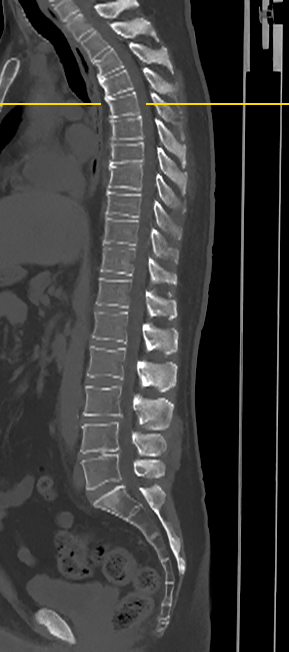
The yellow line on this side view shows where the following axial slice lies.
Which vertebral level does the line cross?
The line crosses the T5 vertebral body.
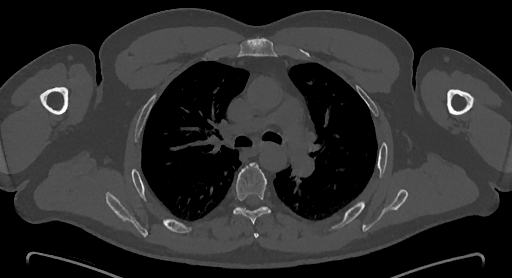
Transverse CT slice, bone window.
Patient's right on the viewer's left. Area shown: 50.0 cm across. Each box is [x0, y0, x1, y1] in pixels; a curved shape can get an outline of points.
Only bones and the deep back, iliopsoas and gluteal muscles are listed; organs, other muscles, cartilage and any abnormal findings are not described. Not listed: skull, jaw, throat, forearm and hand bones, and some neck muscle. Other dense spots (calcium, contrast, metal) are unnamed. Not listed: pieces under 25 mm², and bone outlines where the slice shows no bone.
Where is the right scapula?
Outline 107,194 119,200 132,218 145,229 145,236 141,235 134,225 116,215 107,204.
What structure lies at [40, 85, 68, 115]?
Right humerus.
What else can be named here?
Left paraspinal muscles: [258, 217, 293, 240]
Right paraspinal muscles: [214, 217, 250, 239]
Left rib 4: [377, 143, 387, 177]
Left rib 5: [331, 203, 364, 228]
T5: [235, 165, 264, 201] and [233, 208, 269, 224]
Right rib 4: [132, 169, 146, 200]
Right rib 3: [135, 95, 154, 142]
Left humerus: [447, 88, 473, 115]
Left scapula: outline 402,189 407,191 403,204 392,213 385,213 374,225 365,230 364,225 370,225 374,222
Left rib 3: [355, 86, 377, 116]
Right rib 5: [163, 220, 191, 233]
Sternum: [238, 38, 276, 56]